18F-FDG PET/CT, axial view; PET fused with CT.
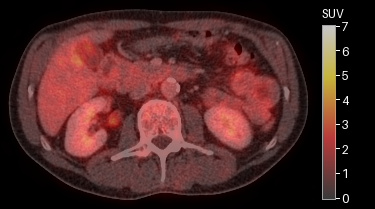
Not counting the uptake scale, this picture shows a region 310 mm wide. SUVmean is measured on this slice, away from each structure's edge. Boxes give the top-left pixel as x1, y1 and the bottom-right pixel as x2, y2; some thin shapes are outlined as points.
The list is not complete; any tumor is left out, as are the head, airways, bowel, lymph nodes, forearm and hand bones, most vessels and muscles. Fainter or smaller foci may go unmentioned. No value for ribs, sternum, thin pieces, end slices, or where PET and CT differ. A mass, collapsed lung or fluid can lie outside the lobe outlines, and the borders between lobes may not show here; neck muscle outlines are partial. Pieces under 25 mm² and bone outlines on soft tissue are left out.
Abdominal level.
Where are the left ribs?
At x1=284 y1=88 x2=288 y2=98 and x1=267 y1=139 x2=275 y2=147.
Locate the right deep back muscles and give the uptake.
At x1=90 y1=159 x2=158 y2=189; SUVmean 0.7.
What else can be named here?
Gallbladder: x1=76 y1=42 x2=103 y2=67; SUVmean 2.2, similar to the liver
Inferior vena cava: x1=130 y1=82 x2=149 y2=98
Vertebra: outline 156,99 175,107 183,141 211,152 208,154 201,149 182,146 178,151 169,152 164,161 164,180 162,162 156,152 125,155 116,160 111,158 139,143 137,113 146,102; SUVmean 1.9
Liver: x1=38 y1=30 x2=112 y2=135; SUVmean 2.2
Right ribs: x1=28 y1=85 x2=32 y2=95 and x1=41 y1=137 x2=49 y2=149
Aorta: x1=161 y1=79 x2=180 y2=98; SUVmean 1.7, below the liver
Left psoas: x1=182 y1=105 x2=203 y2=139; SUVmean 0.8
Stomach: x1=135 y1=31 x2=217 y2=50
Left kidney: x1=204 y1=107 x2=251 y2=147; SUVmean 2.4, similar to the liver
Pancreas: x1=115 y1=59 x2=155 y2=86; SUVmean 1.7, below the liver
Right psoas: x1=121 y1=117 x2=135 y2=144; SUVmean 0.7
Left deep back muscles: x1=168 y1=153 x2=231 y2=187; SUVmean 0.8
Right kidney: x1=65 y1=97 x2=109 y2=155; SUVmean 2.3, similar to the liver